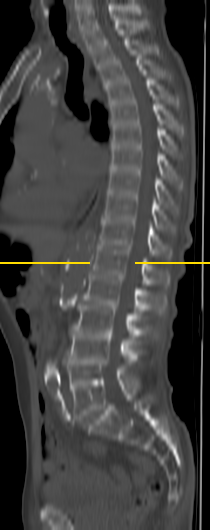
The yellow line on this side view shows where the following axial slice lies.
The line runs through the body of T12.
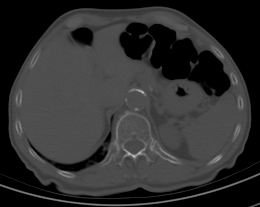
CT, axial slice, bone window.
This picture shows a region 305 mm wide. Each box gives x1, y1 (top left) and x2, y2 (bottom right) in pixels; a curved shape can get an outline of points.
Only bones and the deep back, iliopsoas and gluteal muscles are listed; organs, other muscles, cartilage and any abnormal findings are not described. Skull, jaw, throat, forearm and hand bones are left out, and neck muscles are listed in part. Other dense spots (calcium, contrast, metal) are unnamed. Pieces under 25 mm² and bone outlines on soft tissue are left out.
The T12 vertebra is at x1=114 y1=112 x2=155 y2=164. Left 7th rib at x1=212 y1=47 x2=223 y2=58. Left 8th rib: x1=230 y1=74 x2=237 y2=85. Left 9th rib at x1=238 y1=97 x2=242 y2=109. Left 10th rib: x1=233 y1=125 x2=239 y2=140. The left 11th rib is at x1=207 y1=155 x2=221 y2=165. Left 12th rib: x1=153 y1=141 x2=179 y2=163. Right 7th rib: x1=30 y1=52 x2=38 y2=67. Right 8th rib at x1=16 y1=90 x2=21 y2=107. Right 9th rib at x1=16 y1=121 x2=21 y2=136. Right 10th rib: x1=29 y1=149 x2=43 y2=162. The right 11th rib is at x1=58 y1=170 x2=75 y2=177. Right 12th rib at x1=102 y1=143 x2=116 y2=164. Left deep back muscles at x1=139 y1=161 x2=189 y2=180. The right deep back muscles are at x1=85 y1=163 x2=131 y2=183.